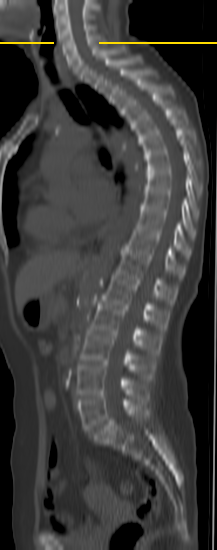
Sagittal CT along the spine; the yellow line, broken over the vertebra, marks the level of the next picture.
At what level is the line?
The slice is at C5.
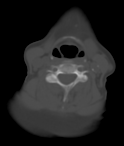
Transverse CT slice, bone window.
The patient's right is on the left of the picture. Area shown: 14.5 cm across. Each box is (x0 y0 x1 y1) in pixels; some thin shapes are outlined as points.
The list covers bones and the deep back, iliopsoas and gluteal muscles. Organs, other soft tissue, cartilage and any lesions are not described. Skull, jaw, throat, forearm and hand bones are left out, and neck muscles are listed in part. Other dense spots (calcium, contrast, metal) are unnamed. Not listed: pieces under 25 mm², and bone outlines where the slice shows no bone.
[{"structure": "C5", "location": "(46 63 87 89)"}, {"structure": "part of C6", "location": "(63 89 69 101)"}, {"structure": "right paraspinal muscles (part)", "location": "(44 99 53 106)"}]